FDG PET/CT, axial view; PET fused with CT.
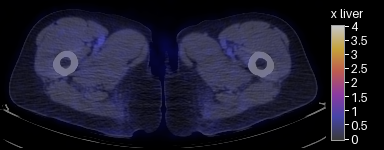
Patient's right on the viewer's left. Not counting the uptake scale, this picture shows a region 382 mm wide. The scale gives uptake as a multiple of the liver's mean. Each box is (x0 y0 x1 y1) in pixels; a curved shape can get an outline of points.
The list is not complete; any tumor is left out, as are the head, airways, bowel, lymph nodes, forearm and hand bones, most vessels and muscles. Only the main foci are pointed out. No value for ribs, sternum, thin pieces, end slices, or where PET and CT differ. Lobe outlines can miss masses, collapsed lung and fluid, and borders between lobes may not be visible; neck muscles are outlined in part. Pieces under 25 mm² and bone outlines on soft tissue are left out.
Upper thighs.
[{"structure": "left gluteus maximus", "location": "(210 83 275 116)", "uptake": "mean uptake 0.2 times the liver's"}, {"structure": "right gluteus maximus", "location": "(48 83 116 115)", "uptake": "mean uptake 0.2 times the liver's"}, {"structure": "left femur", "location": "(248 51 273 77)", "uptake": "mean uptake 0.2 times the liver's"}, {"structure": "right femur", "location": "(53 51 77 75)", "uptake": "mean uptake 0.2 times the liver's"}]